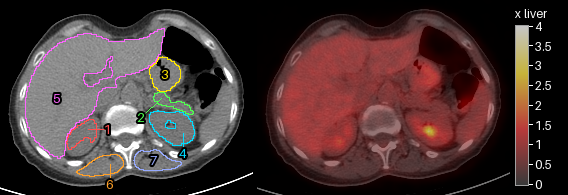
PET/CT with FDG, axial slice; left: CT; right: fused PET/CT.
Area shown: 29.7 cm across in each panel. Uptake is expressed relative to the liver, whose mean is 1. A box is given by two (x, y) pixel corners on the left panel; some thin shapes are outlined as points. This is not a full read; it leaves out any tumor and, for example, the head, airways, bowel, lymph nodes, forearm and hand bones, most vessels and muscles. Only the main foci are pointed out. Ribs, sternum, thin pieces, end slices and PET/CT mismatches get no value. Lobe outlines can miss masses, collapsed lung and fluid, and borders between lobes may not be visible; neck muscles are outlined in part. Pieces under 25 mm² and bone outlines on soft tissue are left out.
Abdominal level.
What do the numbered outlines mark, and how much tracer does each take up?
1: right kidney
2: pancreas
3: stomach with its contents, about 1.2 x liver
4: left kidney, about 1.3 x liver
5: liver, mean uptake on this slice 1.0 times the whole liver's mean
6: right paraspinal muscles, about 0.3 x liver
7: left paraspinal muscles, about 0.3 x liver
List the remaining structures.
Left adrenal: (147, 100)-(155, 106)
Spleen: (199, 95)-(229, 142); about 0.8 x liver
Aorta: (121, 86)-(139, 104); about 0.8 x liver
IVC: (97, 88)-(116, 106); about 0.8 x liver
Vertebra: (106, 106)-(142, 135) and outline (134, 142) (138, 147) (131, 152) (129, 168) (127, 167) (124, 155) (117, 151) (116, 147) (120, 146) (128, 148)
Right ribs: (34, 53)-(42, 64) and (20, 84)-(25, 99) and (20, 118)-(26, 134) and (37, 147)-(48, 157) and (67, 161)-(81, 165)
Left ribs: (224, 68)-(232, 81) and (231, 103)-(235, 119) and (203, 140)-(215, 150) and (170, 152)-(180, 156)
Increased uptake in or close to the left kidney lies at (167, 126)-(177, 135); up to 3.3 x liver.